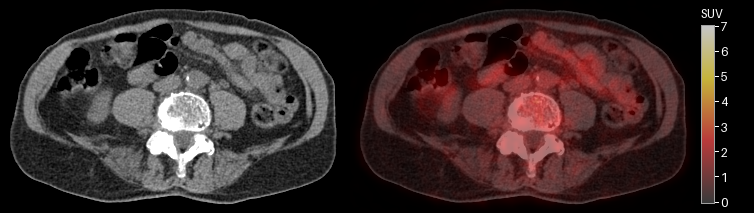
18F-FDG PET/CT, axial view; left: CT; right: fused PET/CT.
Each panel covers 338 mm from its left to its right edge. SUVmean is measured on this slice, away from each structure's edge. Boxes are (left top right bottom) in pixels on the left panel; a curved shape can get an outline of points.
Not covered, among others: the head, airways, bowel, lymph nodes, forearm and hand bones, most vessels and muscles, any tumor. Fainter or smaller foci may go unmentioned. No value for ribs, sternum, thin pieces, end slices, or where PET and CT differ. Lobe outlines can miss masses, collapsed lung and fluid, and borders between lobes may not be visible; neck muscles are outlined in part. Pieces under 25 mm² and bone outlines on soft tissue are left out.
Abdomen.
Right kidney at (88 91 110 122). Aorta (187 71 207 87): SUVmean 1.8. The inferior vena cava is at (159 75 180 88). Left deep back muscles, (188 152 246 190), SUVmean 0.9. Right deep back muscles, (108 151 172 188), SUVmean 0.9. Left psoas (211 91 243 130): SUVmean 0.9. Right psoas (113 88 152 127): SUVmean 1.1. Vertebrae (parts of two levels), (158 92 210 130) and (147 131 170 153) and (196 135 214 153) and (153 140 175 158) and outline 198,142 206,146 209,151 199,151 188,159 184,163 183,176 178,176 176,172 179,168 179,157, SUVmean 2.1.